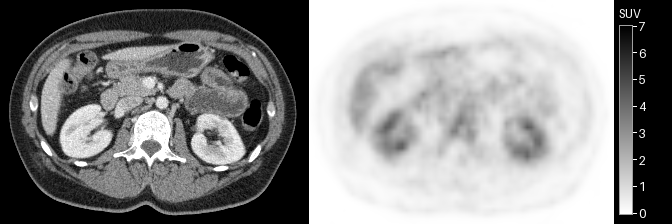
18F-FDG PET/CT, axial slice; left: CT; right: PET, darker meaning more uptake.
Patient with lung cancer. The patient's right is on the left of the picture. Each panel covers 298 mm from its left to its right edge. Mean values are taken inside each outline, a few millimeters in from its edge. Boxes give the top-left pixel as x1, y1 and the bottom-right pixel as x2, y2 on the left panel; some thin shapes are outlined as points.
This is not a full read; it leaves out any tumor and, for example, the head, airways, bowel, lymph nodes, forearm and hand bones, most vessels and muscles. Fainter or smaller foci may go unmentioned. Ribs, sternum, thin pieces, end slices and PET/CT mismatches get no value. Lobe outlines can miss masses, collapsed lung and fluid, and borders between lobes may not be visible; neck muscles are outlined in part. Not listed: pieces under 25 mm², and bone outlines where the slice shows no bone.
The slice passes through the abdomen.
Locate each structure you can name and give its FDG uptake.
Left kidney, x1=192 y1=113 x2=244 y2=163, SUVmean 3.1. Right kidney, x1=59 y1=104 x2=112 y2=157, SUVmean 3.1. Liver, x1=41 y1=58 x2=70 y2=134 and x1=104 y1=44 x2=174 y2=60, SUVmean 2.4. Pancreas x1=113 y1=75 x2=152 y2=95: SUVmean 2.0. The stomach is at x1=107 y1=41 x2=212 y2=77, SUVmean 0.9. The aorta is at x1=156 y1=96 x2=167 y2=108. Inferior vena cava x1=118 y1=95 x2=141 y2=109: SUVmean 1.9. The left deep back muscles are at x1=153 y1=163 x2=212 y2=199, SUVmean 0.6. Right deep back muscles x1=81 y1=161 x2=144 y2=194: SUVmean 0.7. Left psoas at x1=173 y1=120 x2=186 y2=151. The right psoas is at x1=116 y1=121 x2=129 y2=146. Vertebra, x1=115 y1=112 x2=184 y2=163, SUVmean 2.6. The right ribs are at x1=30 y1=101 x2=37 y2=109 and x1=41 y1=141 x2=50 y2=154 and x1=75 y1=161 x2=86 y2=165. Left ribs at x1=250 y1=146 x2=260 y2=160 and x1=215 y1=166 x2=226 y2=169.
Increased uptake in or close to the right kidney lies at x1=75 y1=122 x2=82 y2=129 and x1=88 y1=143 x2=93 y2=148; brightest of these: peak SUV 4.4 in this picture.